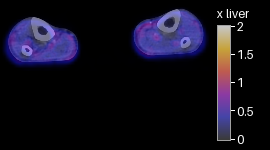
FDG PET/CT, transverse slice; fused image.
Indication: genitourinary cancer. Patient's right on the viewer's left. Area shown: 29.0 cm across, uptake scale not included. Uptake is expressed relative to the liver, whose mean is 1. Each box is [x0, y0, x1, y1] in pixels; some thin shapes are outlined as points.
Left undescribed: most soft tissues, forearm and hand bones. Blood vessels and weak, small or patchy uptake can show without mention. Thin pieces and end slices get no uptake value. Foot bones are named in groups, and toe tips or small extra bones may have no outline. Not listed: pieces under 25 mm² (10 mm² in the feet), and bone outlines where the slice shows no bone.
The slice passes through the lower legs.
Anatomy and uptake:
Left fibula: [180, 37, 189, 47]
Right fibula: [22, 45, 31, 55]
Left tibia: [157, 9, 180, 32]; about 0.2 x liver
Right tibia: [31, 17, 54, 41]; about 0.2 x liver